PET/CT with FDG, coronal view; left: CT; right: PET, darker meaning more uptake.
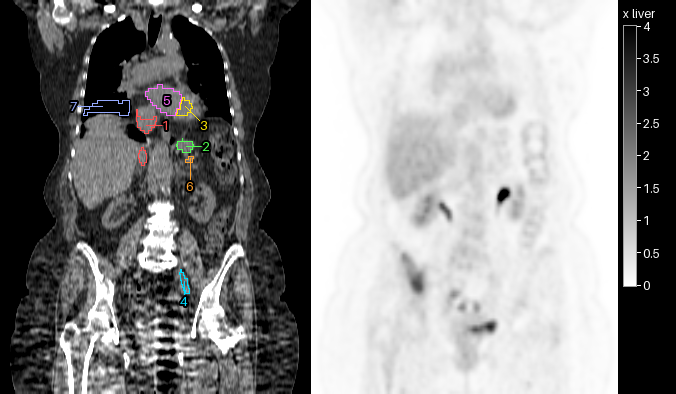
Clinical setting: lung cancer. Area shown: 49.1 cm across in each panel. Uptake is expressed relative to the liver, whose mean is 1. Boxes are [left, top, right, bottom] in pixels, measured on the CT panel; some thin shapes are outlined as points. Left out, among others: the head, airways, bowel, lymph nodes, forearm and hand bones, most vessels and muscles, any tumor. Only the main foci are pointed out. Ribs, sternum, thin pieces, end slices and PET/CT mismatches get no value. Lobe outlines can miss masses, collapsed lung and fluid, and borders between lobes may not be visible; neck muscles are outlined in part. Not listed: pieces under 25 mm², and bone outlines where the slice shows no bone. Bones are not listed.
The plane lies in the middle of the trunk.
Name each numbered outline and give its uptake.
1: inferior vena cava, mean uptake 0.7 times the liver's
2: stomach, mean uptake 0.6 times the liver's
3: left ventricle, mean uptake 0.9 times the liver's
4: left iliac vein
5: left atrium, mean uptake 0.8 times the liver's
6: portal and splenic vein
7: right lower lobe, mean uptake 0.3 times the liver's
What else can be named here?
Left adrenal gland: [175, 163, 185, 177]
Right adrenal gland: [136, 166, 143, 174]
Left kidney: [189, 181, 215, 221]; mean uptake 1.1 times the liver's
Right kidney: [102, 194, 126, 227]; mean uptake 1.3 times the liver's
Liver: [73, 113, 140, 209]; mean uptake on this slice 1.1 times the whole liver's mean
Left lower lobe: [207, 109, 226, 118]
Right middle lobe: [85, 84, 125, 108]; mean uptake 0.3 times the liver's
Left upper lobe: [173, 19, 229, 118]; mean uptake 0.2 times the liver's
Right upper lobe: [86, 19, 145, 90]; mean uptake 0.2 times the liver's
Pancreas: [191, 163, 199, 171]
Myocardium: [175, 94, 200, 121]
Right atrium: [138, 106, 154, 118]; mean uptake 0.9 times the liver's
Aorta: [152, 141, 170, 196] and [158, 38, 179, 52]; mean uptake 0.8 times the liver's
Pulmonary artery: [133, 56, 182, 83]; mean uptake 0.7 times the liver's
Left gluteus medius: [232, 260, 250, 318]; mean uptake 0.3 times the liver's
Right gluteus medius: [60, 250, 85, 324]; mean uptake 0.4 times the liver's
Left gluteus minimus: [221, 275, 235, 321]; mean uptake 0.3 times the liver's
Right gluteus minimus: outline 88,275 92,275 94,278 94,302 85,318 81,318 80,321 73,321 75,316 81,312 86,299; mean uptake 0.4 times the liver's
Left iliopsoas: [180, 231, 220, 293] and [220, 353, 223, 359]; mean uptake 0.3 times the liver's
Right iliopsoas: [99, 219, 142, 277]; mean uptake 0.4 times the liver's
Increased uptake in or close to the left kidney lies at [186, 188, 198, 202]; peak above 4 times the liver's mean, the top of the scale.
A focus of increased uptake lies in the right ilium, at [100, 275, 111, 293]; peak uptake 2.8 times the liver's mean.
There is also increased uptake at [160, 322, 183, 330] and [128, 203, 138, 218] (highest among them: peak uptake 3.5 times the liver's mean).